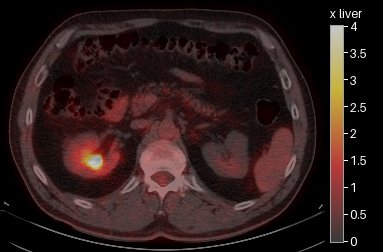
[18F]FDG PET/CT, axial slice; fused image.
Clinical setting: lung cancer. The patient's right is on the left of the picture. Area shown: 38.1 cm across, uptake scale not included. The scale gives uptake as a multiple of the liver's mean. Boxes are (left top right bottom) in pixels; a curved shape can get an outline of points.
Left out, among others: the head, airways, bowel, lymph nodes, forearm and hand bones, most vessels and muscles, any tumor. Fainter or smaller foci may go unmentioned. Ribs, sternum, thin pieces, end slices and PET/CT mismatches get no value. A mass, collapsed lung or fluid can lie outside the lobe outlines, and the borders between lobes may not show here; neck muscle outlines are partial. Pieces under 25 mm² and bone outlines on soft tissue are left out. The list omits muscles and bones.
Abdomen.
[{"structure": "left kidney", "location": "(202 131 247 178)"}, {"structure": "right kidney", "location": "(64 132 119 176)", "uptake": "mean uptake 1.2 times the liver's"}, {"structure": "pancreas", "location": "outline 182,89 214,106 216,112 223,109 224,111 215,115 194,111 187,101 183,101 182,95 178,92 and (132 85 161 115)", "uptake": "mean uptake 0.6 times the liver's"}, {"structure": "spleen", "location": "(255 129 292 192)", "uptake": "mean uptake 0.6 times the liver's"}, {"structure": "aorta", "location": "(157 120 175 138)", "uptake": "mean uptake 0.6 times the liver's"}, {"structure": "inferior vena cava", "location": "(130 118 146 128)"}, {"structure": "portal and splenic vein", "location": "(146 94 156 106)"}]
Increased uptake in or close to the right kidney lies at (82 153 102 169); peak over 4 x liver, where the scale ends.